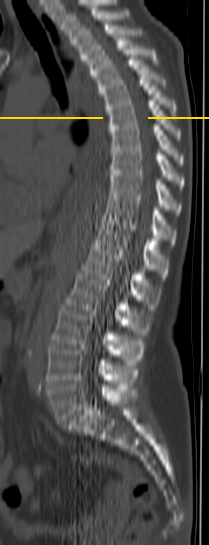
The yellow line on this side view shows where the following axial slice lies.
The slice is at T7.
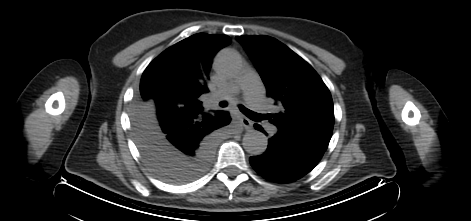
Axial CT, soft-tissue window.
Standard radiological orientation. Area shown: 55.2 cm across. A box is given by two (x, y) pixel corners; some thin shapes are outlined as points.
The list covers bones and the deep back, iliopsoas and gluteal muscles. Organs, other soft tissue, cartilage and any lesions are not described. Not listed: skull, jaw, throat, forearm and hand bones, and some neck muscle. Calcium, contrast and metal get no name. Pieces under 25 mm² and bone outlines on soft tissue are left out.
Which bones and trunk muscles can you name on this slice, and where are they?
Anatomy:
T7 vertebra: (218, 143)-(245, 169) and (217, 175)-(247, 191)
Part of T8: (218, 173)-(225, 177)
Left 3rd rib: (291, 48)-(310, 63)
Left 4th rib: (323, 77)-(333, 90)
Left 5th rib: (334, 105)-(340, 121)
Left 6th rib: (328, 134)-(337, 151)
Left 7th rib: (306, 162)-(324, 181)
Right 3rd rib: (170, 35)-(181, 44)
Right 4th rib: (137, 58)-(150, 74)
Right 5th rib: (124, 89)-(132, 101)
Right 6th rib: (122, 114)-(129, 130)
Right 7th rib: (129, 141)-(139, 161)
Right 8th rib: outline (216, 167) (217, 171) (205, 183) (186, 192) (161, 189) (152, 182) (155, 180) (170, 186) (184, 186) (210, 174)
Sternum: (223, 25)-(243, 34)
Left humerus: (402, 101)-(419, 124)
Right humerus: (46, 91)-(65, 114)
Left scapula: (312, 167)-(339, 189)
Right scapula: (133, 180)-(149, 194)
Left deep back muscles: (236, 183)-(265, 197)
Right deep back muscles: (200, 182)-(226, 197)